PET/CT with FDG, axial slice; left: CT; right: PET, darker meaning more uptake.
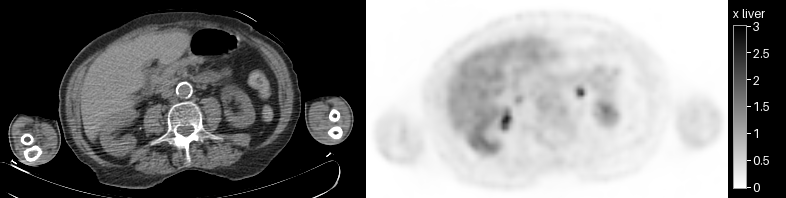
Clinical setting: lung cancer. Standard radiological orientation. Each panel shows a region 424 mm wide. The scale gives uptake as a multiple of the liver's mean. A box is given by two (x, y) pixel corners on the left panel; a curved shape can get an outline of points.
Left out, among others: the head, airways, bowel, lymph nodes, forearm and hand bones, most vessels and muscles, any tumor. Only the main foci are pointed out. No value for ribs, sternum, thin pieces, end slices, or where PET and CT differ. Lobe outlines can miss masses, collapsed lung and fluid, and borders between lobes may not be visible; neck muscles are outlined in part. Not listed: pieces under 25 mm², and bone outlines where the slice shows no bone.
Abdominal level.
[{"structure": "left kidney", "location": "(221, 88)-(255, 128)", "uptake": "mean uptake 1.0 times the liver's"}, {"structure": "right kidney", "location": "(100, 109)-(136, 156)", "uptake": "mean uptake 1.3 times the liver's"}, {"structure": "liver", "location": "(80, 30)-(191, 140)", "uptake": "here 1.0 times the whole liver's mean"}, {"structure": "pancreas", "location": "(155, 67)-(175, 91)"}, {"structure": "aorta", "location": "(175, 81)-(192, 98)", "uptake": "mean uptake 0.7 times the liver's"}, {"structure": "inferior vena cava", "location": "(161, 89)-(174, 97)"}, {"structure": "left deep back muscles", "location": "(191, 141)-(237, 167)", "uptake": "mean uptake 0.3 times the liver's"}, {"structure": "right deep back muscles", "location": "(138, 147)-(184, 174)", "uptake": "mean uptake 0.4 times the liver's"}, {"structure": "left psoas", "location": "(202, 98)-(219, 129)", "uptake": "mean uptake 0.4 times the liver's"}, {"structure": "right psoas", "location": "(144, 106)-(162, 133)", "uptake": "mean uptake 0.5 times the liver's"}, {"structure": "vertebra", "location": "outline (186, 102) (191, 102) (198, 108) (203, 129) (219, 138) (205, 137) (201, 141) (192, 139) (188, 143) (188, 161) (182, 141) (176, 145) (166, 140) (151, 144) (167, 132) (170, 109) (176, 104)", "uptake": "mean uptake 0.7 times the liver's"}]
On PET there is increased uptake at (136, 115)-(143, 125), in or next to the right kidney (peak uptake 2.6 times the liver's mean).